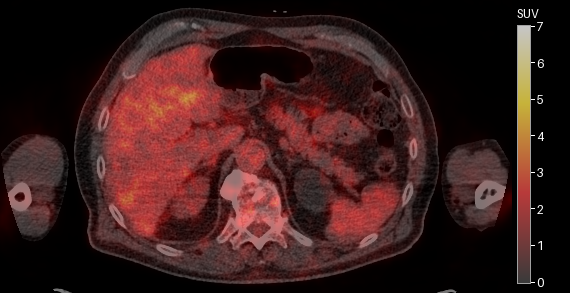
PET/CT with FDG, axial view; PET fused with CT.
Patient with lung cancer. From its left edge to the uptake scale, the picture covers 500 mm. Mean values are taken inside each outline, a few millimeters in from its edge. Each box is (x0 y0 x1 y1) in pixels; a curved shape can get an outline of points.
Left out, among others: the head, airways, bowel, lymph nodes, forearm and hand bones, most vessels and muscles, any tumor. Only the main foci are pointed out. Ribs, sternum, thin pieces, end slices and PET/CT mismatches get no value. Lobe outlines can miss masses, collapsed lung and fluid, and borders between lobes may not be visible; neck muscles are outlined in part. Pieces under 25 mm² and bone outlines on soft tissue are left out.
The slice passes through the abdomen.
| Structure | Location | Uptake |
|---|---|---|
| left adrenal gland | (283 153 297 169) | - |
| right adrenal gland | (198 155 217 166) | - |
| left kidney | (295 169 333 212) | - |
| right kidney | (171 176 208 218) | - |
| liver | (103 44 243 235) | SUVmean 2.2 |
| pancreas | outline 274,107 283,112 293,109 302,113 311,146 342,159 360,176 359,180 345,185 336,174 323,171 307,155 294,148 289,143 286,129 275,126 266,114 | SUVmean 1.4 |
| spleen | (324 182 397 243) | SUVmean 2.0 |
| stomach | (206 44 314 109) | SUVmean 0.3 |
| aorta | (235 141 265 171) | SUVmean 1.9 |
| inferior vena cava | (203 141 227 157) | - |
| portal and splenic vein | (188 129 214 143) and (280 138 288 149) | - |
| left deep back muscles | (264 243 327 268) | SUVmean 0.6 |
| right deep back muscles | (188 246 254 268) | SUVmean 0.6 |
| left humerus | (475 180 504 208) | SUVmean 0.4 |
| right humerus | (8 183 30 210) | SUVmean 0.9 |
| vertebra | (221 170 285 249) | SUVmean 1.7 |
| right ribs | (98 107 108 129) and (97 155 103 177) and (109 204 123 225) and (217 219 235 242) and (157 244 180 255) | - |
| left ribs | (401 95 413 115) and (411 138 416 157) and (403 182 411 205) and (284 226 312 245) and (360 233 377 246) | - |